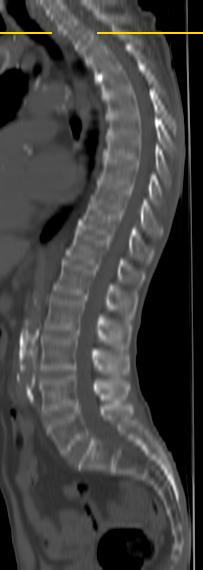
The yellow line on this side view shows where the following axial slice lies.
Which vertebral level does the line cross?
The line crosses the T2 vertebral body.
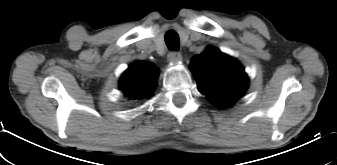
Axial CT, soft-tissue window.
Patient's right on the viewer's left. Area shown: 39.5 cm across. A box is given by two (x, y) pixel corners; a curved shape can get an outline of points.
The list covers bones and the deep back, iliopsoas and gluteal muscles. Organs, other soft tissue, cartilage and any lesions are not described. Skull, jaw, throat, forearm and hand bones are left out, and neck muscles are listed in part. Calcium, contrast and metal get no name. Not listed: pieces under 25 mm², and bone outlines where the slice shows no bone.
Structures:
T2 vertebra: (163, 66)-(191, 90)
Part of T3: (152, 90)-(198, 121)
Left 1st rib: (222, 47)-(236, 55)
Left 2nd rib: (245, 67)-(254, 78)
Left 3rd rib: (243, 93)-(254, 103) and (192, 85)-(197, 93)
Right 1st rib: (115, 64)-(127, 75)
Right 2nd rib: (110, 90)-(120, 100)
Right 3rd rib: outline (158, 93) (161, 93) (158, 101) (143, 112) (129, 118) (116, 115) (116, 113) (141, 106)
Left clavicle: (189, 16)-(223, 36)
Right clavicle: (117, 26)-(153, 46)
Left scapula: outline (291, 77) (300, 84) (300, 89) (285, 98) (283, 112) (276, 124) (282, 136) (274, 139) (274, 123) (268, 116) (253, 115) (246, 118) (253, 112) (272, 106) (283, 82)
Right scapula: outline (50, 76) (57, 78) (77, 103) (94, 112) (72, 110) (64, 127) (64, 137) (59, 135) (58, 130) (58, 101) (42, 93) (43, 82)
Left deep back muscles: (184, 111)-(208, 133)
Right deep back muscles: (147, 111)-(175, 131)